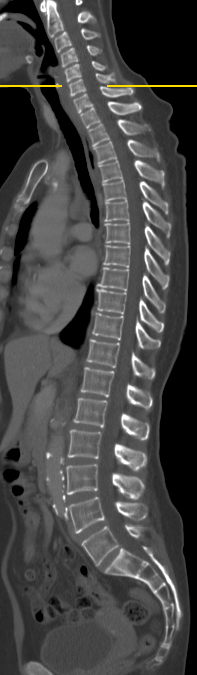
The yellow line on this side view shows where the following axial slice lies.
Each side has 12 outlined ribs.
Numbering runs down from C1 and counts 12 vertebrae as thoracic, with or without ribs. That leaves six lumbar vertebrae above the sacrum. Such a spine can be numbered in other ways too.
Level: C6.
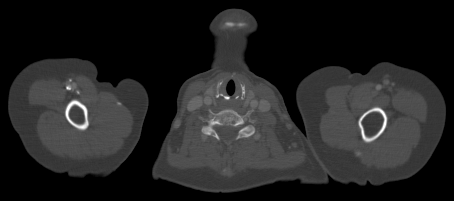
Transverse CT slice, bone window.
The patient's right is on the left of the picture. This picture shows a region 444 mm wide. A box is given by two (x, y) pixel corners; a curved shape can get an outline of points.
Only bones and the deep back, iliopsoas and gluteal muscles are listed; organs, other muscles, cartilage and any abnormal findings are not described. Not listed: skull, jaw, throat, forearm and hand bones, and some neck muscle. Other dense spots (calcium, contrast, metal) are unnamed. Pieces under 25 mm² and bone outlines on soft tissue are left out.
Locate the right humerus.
At (65, 99)-(88, 131).
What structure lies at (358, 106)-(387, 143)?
Left humerus.
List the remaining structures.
Right paraspinal muscles (part): (194, 144)-(218, 161)
C6: (200, 110)-(255, 138) and (237, 132)-(253, 138)
Part of C7: (239, 126)-(255, 132)
Left paraspinal muscles (part): (234, 144)-(259, 165)